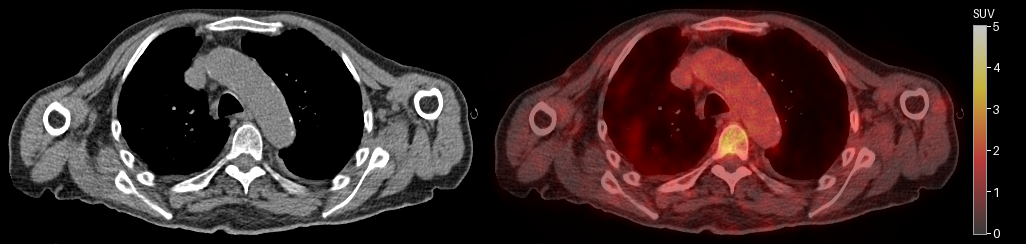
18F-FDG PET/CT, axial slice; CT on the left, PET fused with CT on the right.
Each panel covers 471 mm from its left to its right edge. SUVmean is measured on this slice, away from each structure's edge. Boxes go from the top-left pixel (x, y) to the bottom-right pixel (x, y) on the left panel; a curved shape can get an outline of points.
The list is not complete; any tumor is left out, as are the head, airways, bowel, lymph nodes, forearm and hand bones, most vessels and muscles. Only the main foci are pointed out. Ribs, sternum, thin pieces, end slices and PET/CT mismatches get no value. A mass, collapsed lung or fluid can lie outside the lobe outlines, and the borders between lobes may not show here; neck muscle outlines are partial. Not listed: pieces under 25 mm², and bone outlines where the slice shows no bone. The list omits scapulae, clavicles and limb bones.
The slice passes through the chest.
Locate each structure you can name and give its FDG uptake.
Anatomy and uptake:
Left lower lobe: (280, 148) to (348, 179); SUVmean about 0.5
Left upper lobe: (241, 29) to (362, 156); SUVmean about 0.4
Right upper lobe: (118, 29) to (228, 174); SUVmean about 0.7
Aorta: (206, 49) to (294, 147); SUVmean about 1.7
Left deep back muscles: (251, 178) to (284, 202); SUVmean about 0.7
Right deep back muscles: (206, 177) to (240, 199); SUVmean about 0.8
Sternum: (209, 16) to (275, 31)
Vertebra: (229, 124) to (262, 159) and outline (228, 166) (243, 174) (257, 168) (262, 169) (265, 173) (255, 176) (248, 183) (247, 191) (245, 191) (245, 186) (241, 184) (241, 181) (226, 171); SUVmean about 2.6
Right ribs: (123, 34) to (154, 80) and (112, 121) to (120, 139) and (121, 151) to (133, 167) and outline (226, 157) (225, 163) (216, 170) (204, 186) (191, 190) (175, 188) (186, 180) (205, 173) and (138, 172) to (154, 185)
Left ribs: (343, 55) to (359, 80) and (365, 112) to (371, 131) and (357, 149) to (367, 165) and (265, 165) to (282, 181) and (331, 175) to (348, 190) and (284, 183) to (299, 191)